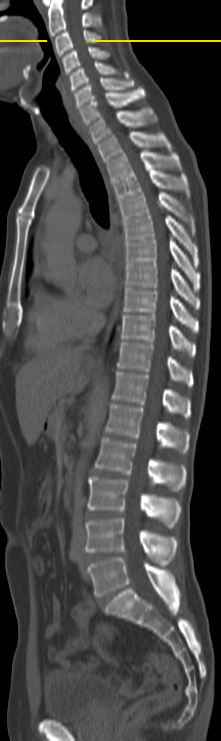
Sagittal CT along the spine; the yellow line, broken over the vertebra, marks the level of the next picture.
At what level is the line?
The slice is at C3.
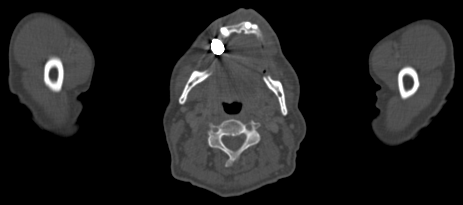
Axial CT, bone window.
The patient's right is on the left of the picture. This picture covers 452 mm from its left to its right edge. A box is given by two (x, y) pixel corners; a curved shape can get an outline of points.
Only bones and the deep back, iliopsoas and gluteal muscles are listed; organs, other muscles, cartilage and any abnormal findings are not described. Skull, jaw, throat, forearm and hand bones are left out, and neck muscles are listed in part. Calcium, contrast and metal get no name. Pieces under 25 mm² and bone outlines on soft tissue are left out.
| Structure | Location |
|---|---|
| C3 | (207, 119)-(260, 165) |
| left humerus | (397, 65)-(419, 100) |
| right humerus | (44, 55)-(63, 92) |